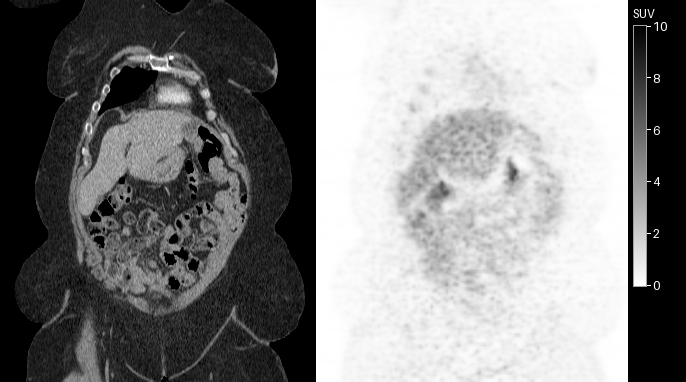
PET/CT with FDG, coronal reformat; CT on the left, PET in inverted gray scale on the right.
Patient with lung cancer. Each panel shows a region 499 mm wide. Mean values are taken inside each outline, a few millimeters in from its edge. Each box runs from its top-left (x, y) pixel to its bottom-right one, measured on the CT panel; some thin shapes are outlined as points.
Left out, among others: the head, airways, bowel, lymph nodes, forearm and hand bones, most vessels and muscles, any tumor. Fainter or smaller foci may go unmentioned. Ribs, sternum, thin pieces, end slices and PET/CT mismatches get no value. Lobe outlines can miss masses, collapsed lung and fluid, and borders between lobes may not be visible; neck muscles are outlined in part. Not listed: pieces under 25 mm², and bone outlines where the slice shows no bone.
The plane lies in the front part of the trunk.
[{"structure": "gallbladder", "location": "(96, 195) to (101, 203)"}, {"structure": "liver", "location": "(77, 110) to (190, 214)", "uptake": "SUVmean 3.1"}, {"structure": "right middle lobe", "location": "(99, 73) to (154, 113)", "uptake": "SUVmean 0.7"}, {"structure": "right upper lobe", "location": "(120, 67) to (156, 74)"}, {"structure": "stomach", "location": "(139, 146) to (184, 183) and (181, 120) to (201, 141)", "uptake": "SUVmean 2.5"}, {"structure": "right ventricle", "location": "(157, 82) to (190, 104)"}, {"structure": "sternum", "location": "(149, 56) to (168, 70)"}, {"structure": "right ribs", "location": "(102, 84) to (109, 93) and (92, 103) to (98, 109) and (85, 124) to (91, 132)"}]
There is increased uptake outside the named organs at (193, 163) to (200, 181) and (104, 213) to (107, 216) (highest among them: peak SUV 7.2 in this picture). Uptake is also increased at (114, 182) to (132, 197) (peak SUV 6.6 in this picture).